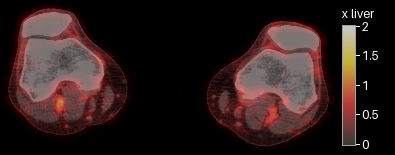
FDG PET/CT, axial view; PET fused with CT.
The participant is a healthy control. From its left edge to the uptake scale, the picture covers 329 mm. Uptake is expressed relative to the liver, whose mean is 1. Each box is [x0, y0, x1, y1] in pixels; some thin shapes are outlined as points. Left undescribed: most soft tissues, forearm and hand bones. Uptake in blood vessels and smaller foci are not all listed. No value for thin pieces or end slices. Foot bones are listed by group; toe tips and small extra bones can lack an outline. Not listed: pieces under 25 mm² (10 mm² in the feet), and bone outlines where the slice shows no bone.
Knee region.
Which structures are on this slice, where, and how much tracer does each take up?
Left femur, [235, 49, 316, 113], mean uptake 0.1 times the liver's. Right femur [20, 37, 103, 101]: mean uptake 0.1 times the liver's. Left patella [268, 25, 317, 50]: mean uptake 0.1 times the liver's. The right patella is at [22, 12, 70, 36], mean uptake 0.1 times the liver's.